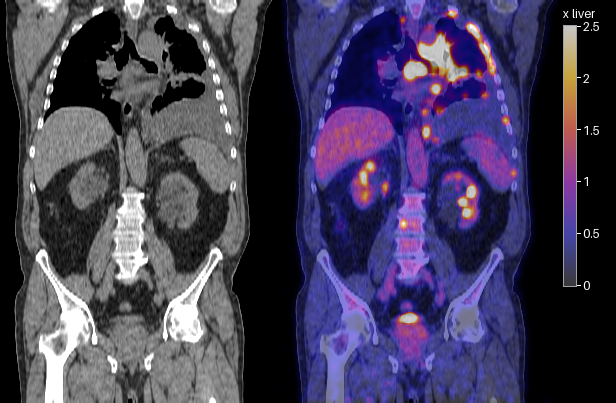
[18F]FDG PET/CT, coronal view; CT on the left, PET fused with CT on the right.
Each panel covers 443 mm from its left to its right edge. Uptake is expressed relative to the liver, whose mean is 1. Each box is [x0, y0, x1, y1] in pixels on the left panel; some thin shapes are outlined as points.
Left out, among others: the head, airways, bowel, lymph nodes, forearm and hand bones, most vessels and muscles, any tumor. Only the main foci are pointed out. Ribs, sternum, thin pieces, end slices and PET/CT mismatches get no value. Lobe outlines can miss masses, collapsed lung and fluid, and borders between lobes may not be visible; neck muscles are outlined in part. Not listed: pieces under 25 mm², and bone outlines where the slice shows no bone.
The plane lies in the middle of the trunk.
The left adrenal gland is at [160, 153, 170, 161]. The right adrenal gland is at [104, 144, 114, 149]. The urinary bladder is at [115, 316, 140, 327], peak above 2.5 times the liver's mean, the top of the scale. The left kidney is at [160, 172, 198, 227], mean uptake 1.5 times the liver's. Right kidney, [69, 162, 102, 208], mean uptake 1.5 times the liver's. Liver, [34, 106, 113, 190], mean uptake on this slice 1.1 times the whole liver's mean. The right lower lobe is at outline 104,87 106,91 110,91 108,99 115,100 118,103 120,133 113,127 106,112 102,111 101,108 94,108 93,105 61,105 60,108 53,108 52,111 49,111 45,118 45,112 48,111 51,105 51,94 68,94 69,91 71,94 74,94 75,91 94,94 95,91 103,91, mean uptake 0.5 times the liver's. Right middle lobe [53, 75, 103, 93]: mean uptake 0.3 times the liver's. Right upper lobe, [55, 12, 118, 80], mean uptake 0.3 times the liver's. Spleen [180, 137, 230, 193]: mean uptake 0.8 times the liver's. Left atrium: [124, 84, 143, 99]. The aorta is at [125, 128, 146, 186] and [138, 31, 157, 52], mean uptake 0.8 times the liver's. The left iliac artery is at [157, 281, 163, 299]. Right iliac artery: [97, 287, 102, 296]. Left iliac vein at [137, 269, 149, 280] and [154, 294, 162, 305]. Right iliac vein at [100, 262, 114, 302]. The pulmonary artery is at [101, 66, 114, 77] and [150, 53, 159, 58]. The left gluteus medius is at [212, 266, 230, 333], mean uptake 0.4 times the liver's. Right gluteus medius [23, 266, 44, 340]: mean uptake 0.4 times the liver's. Left gluteus minimus, [200, 278, 213, 324], mean uptake 0.4 times the liver's. The right gluteus minimus is at [44, 278, 58, 327], mean uptake 0.4 times the liver's. Left iliopsoas outline 149,228 153,231 156,240 165,244 169,250 176,275 188,275 189,272 194,272 201,265 202,259 207,256 205,268 199,277 196,277 193,283 187,286 186,290 176,299 168,299 155,274 149,252 and [194, 347, 201, 361]: mean uptake 0.4 times the liver's. The right iliopsoas is at outline 108,212 112,212 113,216 110,252 101,277 92,287 87,302 82,302 73,293 70,293 66,286 63,286 56,275 59,278 72,278 73,275 87,274 90,250 96,240 98,231 103,222 106,221, mean uptake 0.4 times the liver's. Left ilium and acetabulum outline 211,250 219,250 221,258 216,262 198,294 195,303 197,315 194,318 193,315 187,315 186,311 182,311 178,318 173,319 173,324 168,325 169,330 166,331 167,336 164,340 164,316 169,303 172,300 176,300 177,297 181,297 188,290 188,287 202,274 208,265: mean uptake 0.5 times the liver's. The left inferior pubic (ischiopubic) ramus is at [144, 353, 152, 371]. The right ilium and acetabulum are at outline 40,250 44,250 46,253 47,265 62,286 66,287 70,294 73,294 74,297 77,297 87,306 94,325 96,343 92,343 91,334 79,321 62,321 62,306 55,287 36,258, mean uptake 0.6 times the liver's. Right inferior pubic (ischiopubic) ramus at [108, 356, 116, 371]. Left femur, [169, 312, 202, 343] and [210, 397, 214, 402], mean uptake 0.3 times the liver's. Right femur [39, 316, 88, 402]: mean uptake 0.5 times the liver's. The left humerus is at [210, 0, 236, 15], mean uptake 0.2 times the liver's. Right humerus at [37, 0, 61, 8]. Right scapula: [49, 9, 53, 11]. Vertebrae (parts of six levels) [125, 0, 143, 2] and [128, 3, 140, 18] and [118, 194, 143, 211] and [114, 216, 142, 233] and [113, 237, 141, 255] and [117, 259, 145, 277]: mean uptake 1.1 times the liver's. Right ribs: [92, 6, 101, 15] and [72, 25, 80, 33] and [62, 41, 67, 49] and [53, 56, 59, 65] and [51, 72, 55, 77] and [47, 84, 52, 93] and [45, 100, 49, 108] and [37, 119, 42, 127] and [30, 147, 33, 158] and [31, 184, 34, 193]. Left ribs: [167, 6, 176, 15] and [189, 25, 198, 30] and [203, 41, 209, 52] and [209, 59, 214, 68] and [213, 75, 219, 83] and [216, 91, 223, 99] and [221, 106, 226, 115] and [226, 125, 230, 133] and [232, 147, 235, 158] and [231, 181, 235, 190].
Increased uptake in or close to the left kidney lies at [177, 197, 185, 205], [182, 209, 190, 218] and [185, 187, 194, 196]; highest among them: peak above 2.5 times the liver's mean, the top of the scale. On PET there is increased uptake at [79, 172, 85, 183], [86, 162, 91, 168] and [103, 184, 105, 186], in or next to the right kidney (brightest of these: peak above 2.5 times the liver's mean, the top of the scale).
Increased uptake in the chest, left of the midline, next to the aorta covers [122, 31, 187, 83] (peak above 2.5 times the liver's mean, the top of the scale). Focal uptake in the chest, left of the midline, at [149, 84, 160, 93]: peak above 2.5 times the liver's mean, the top of the scale. Increased uptake in the chest, left of the midline covers [185, 22, 214, 74] (peak above 2.5 times the liver's mean, the top of the scale). A focus of increased uptake lies in the lower chest or upper abdomen, left of the midline, at [141, 128, 148, 136]; peak above 2.5 times the liver's mean, the top of the scale. There is a focus of increased uptake in the lower neck or upper chest, left of the midline, next to a left rib (peak above 2.5 times the liver's mean, the top of the scale), at [165, 12, 174, 18]. A focus of increased uptake lies in the chest, left of the midline, at [195, 69, 201, 77]; peak uptake 2.4 times the liver's mean.